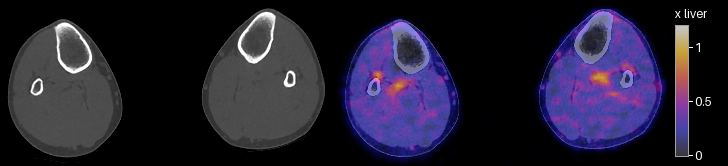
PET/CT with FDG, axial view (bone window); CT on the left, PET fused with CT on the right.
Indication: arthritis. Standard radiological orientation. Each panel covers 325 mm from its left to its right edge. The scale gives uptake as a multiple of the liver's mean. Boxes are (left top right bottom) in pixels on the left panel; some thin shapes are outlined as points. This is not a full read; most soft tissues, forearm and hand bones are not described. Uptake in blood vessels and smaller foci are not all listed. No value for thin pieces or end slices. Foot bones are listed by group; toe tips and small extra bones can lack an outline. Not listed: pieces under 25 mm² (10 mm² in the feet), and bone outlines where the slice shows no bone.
Lower legs.
| Structure | Location | Uptake |
|---|---|---|
| left fibula | (284 70 295 87) | - |
| right fibula | (31 77 44 96) | - |
| left tibia | (238 11 275 64) | mean uptake 0.1 times the liver's |
| right tibia | (54 20 91 73) | mean uptake 0.1 times the liver's |